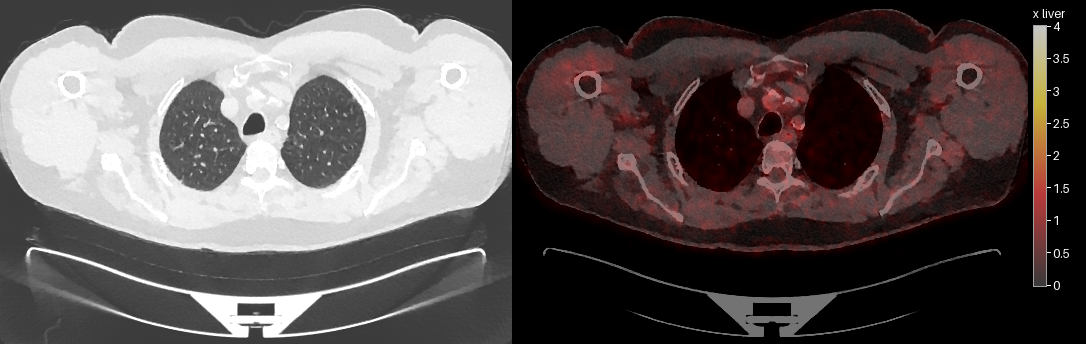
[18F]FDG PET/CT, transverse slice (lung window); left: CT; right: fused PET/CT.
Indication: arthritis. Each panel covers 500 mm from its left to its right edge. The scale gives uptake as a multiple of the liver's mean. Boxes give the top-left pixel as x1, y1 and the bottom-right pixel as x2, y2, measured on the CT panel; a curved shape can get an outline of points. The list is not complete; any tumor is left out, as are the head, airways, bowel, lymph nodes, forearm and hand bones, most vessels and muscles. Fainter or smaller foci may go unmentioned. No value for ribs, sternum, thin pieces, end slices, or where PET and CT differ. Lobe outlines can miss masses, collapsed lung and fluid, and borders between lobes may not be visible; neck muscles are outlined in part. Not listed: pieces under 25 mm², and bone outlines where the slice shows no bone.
Thoracic level.
Outlined structures:
- Upper lobe of the left lung: x1=281 y1=73 x2=367 y2=189; about 0.2 x liver
- Upper lobe of the right lung: x1=158 y1=76 x2=246 y2=191; about 0.2 x liver
- Left paraspinal muscles: x1=266 y1=187 x2=297 y2=210; about 0.5 x liver
- Right paraspinal muscles: x1=221 y1=187 x2=257 y2=212; about 0.4 x liver
- Left humerus: x1=441 y1=61 x2=467 y2=88; about 0.2 x liver
- Right humerus: x1=57 y1=70 x2=83 y2=97; about 0.4 x liver
- Left scapula: outline 414,139 423,144 426,152 410,161 406,177 400,185 384,195 369,214 365,214 365,210 379,193 401,180
- Right scapula: outline 104,153 112,153 119,158 120,169 131,191 150,209 163,213 165,221 159,220 143,204 132,198 117,172 103,168 101,158; about 0.5 x liver
- Sternum: outline 261,55 277,61 284,60 292,65 288,68 279,67 275,62 274,65 271,61 264,65 255,62 248,67 247,76 236,75 235,67
- Vertebra: x1=245 y1=141 x2=277 y2=172 and outline 242,179 248,179 256,186 264,186 272,179 278,179 281,183 265,192 261,203 258,193 254,189 242,185; about 0.6 x liver
- Right ribs: x1=158 y1=79 x2=182 y2=115 and x1=152 y1=153 x2=171 y2=184
- Left ribs: x1=348 y1=81 x2=374 y2=116 and outline 360,165 359,175 351,186 335,193 333,197 323,195 333,191 352,168